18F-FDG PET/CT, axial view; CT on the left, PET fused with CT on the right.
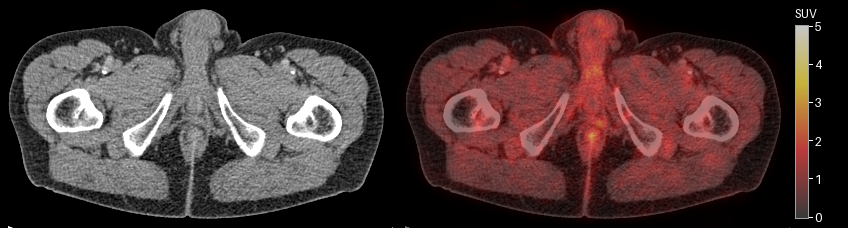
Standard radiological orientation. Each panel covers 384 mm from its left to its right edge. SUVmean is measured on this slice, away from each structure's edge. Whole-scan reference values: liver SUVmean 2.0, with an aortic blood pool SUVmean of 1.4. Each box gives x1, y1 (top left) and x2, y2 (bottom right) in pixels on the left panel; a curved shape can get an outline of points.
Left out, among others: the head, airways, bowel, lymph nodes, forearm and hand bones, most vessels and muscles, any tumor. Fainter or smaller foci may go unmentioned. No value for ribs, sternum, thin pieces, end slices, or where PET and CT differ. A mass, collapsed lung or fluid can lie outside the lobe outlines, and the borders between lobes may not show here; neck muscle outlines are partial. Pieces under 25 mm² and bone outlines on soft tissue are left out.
Pelvic level.
Anatomy and uptake:
- Left gluteus maximus: x1=213 y1=149 x2=335 y2=200; SUVmean 0.9
- Right gluteus maximus: x1=50 y1=144 x2=166 y2=197; SUVmean 0.8
- Right iliopsoas: x1=88 y1=83 x2=97 y2=93
- Left inferior pubic (ischiopubic) ramus and ischium: outline 219,87 239,118 263,130 263,145 254,156 242,150 222,116 216,94; SUVmean 0.9
- Right inferior pubic (ischiopubic) ramus and ischium: outline 168,92 172,96 154,136 140,154 131,153 125,146 125,130 143,123 154,114; SUVmean 0.8
- Left femur: x1=287 y1=95 x2=341 y2=141; SUVmean 0.8
- Right femur: x1=46 y1=88 x2=102 y2=132; SUVmean 0.8